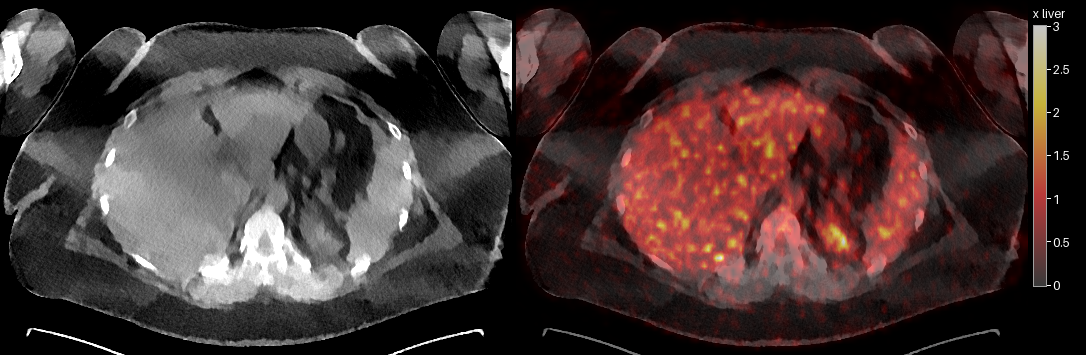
PET/CT with FDG, axial view; CT on the left, PET fused with CT on the right.
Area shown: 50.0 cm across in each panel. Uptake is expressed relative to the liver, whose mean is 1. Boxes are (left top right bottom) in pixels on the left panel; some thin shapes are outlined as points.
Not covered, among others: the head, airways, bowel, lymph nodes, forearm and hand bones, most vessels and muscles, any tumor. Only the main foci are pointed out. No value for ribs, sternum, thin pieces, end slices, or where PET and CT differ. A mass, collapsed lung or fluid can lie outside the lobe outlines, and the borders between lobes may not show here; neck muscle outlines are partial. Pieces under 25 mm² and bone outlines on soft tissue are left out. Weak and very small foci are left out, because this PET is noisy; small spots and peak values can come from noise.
Abdominal level.
[{"structure": "left adrenal gland", "location": "(302 192 312 204)"}, {"structure": "right adrenal gland", "location": "(236 200 246 216)"}, {"structure": "left kidney", "location": "(301 211 340 253)"}, {"structure": "liver", "location": "(109 92 310 264)", "uptake": "here 1.0 times the whole liver's mean"}, {"structure": "pancreas", "location": "(324 189 331 202)"}, {"structure": "spleen", "location": "(347 132 403 257)", "uptake": "mean uptake 0.9 times the liver's"}, {"structure": "stomach", "location": "(295 110 329 161)", "uptake": "mean uptake 0.7 times the liver's"}, {"structure": "aorta", "location": "(265 185 287 210)", "uptake": "mean uptake 0.8 times the liver's"}, {"structure": "inferior vena cava", "location": "(241 181 253 191)"}, {"structure": "portal and splenic vein", "location": "(219 155 234 168) and (315 187 326 199)"}, {"structure": "left deep back muscles", "location": "(271 269 333 299)", "uptake": "mean uptake 0.2 times the liver's"}, {"structure": "right deep back muscles", "location": "(194 266 260 302)", "uptake": "mean uptake 0.2 times the liver's"}, {"structure": "left humerus", "location": "(501 52 511 75)"}, {"structure": "right humerus", "location": "(0 31 22 84)", "uptake": "mean uptake 0.3 times the liver's"}, {"structure": "vertebra", "location": "(244 209 286 271)", "uptake": "mean uptake 0.9 times the liver's"}, {"structure": "right ribs", "location": "(124 109 136 126) and (106 149 114 165) and (100 197 108 213) and (239 242 244 252) and (132 254 154 268) and (201 259 229 276)"}, {"structure": "left ribs", "location": "(388 123 400 137) and (403 163 410 177) and (400 209 407 229) and (285 243 310 270) and (351 260 368 274)"}]
On PET there is increased uptake at (316 228 329 246), in or next to the left kidney (peak above 3 times the liver's mean, the top of the scale).